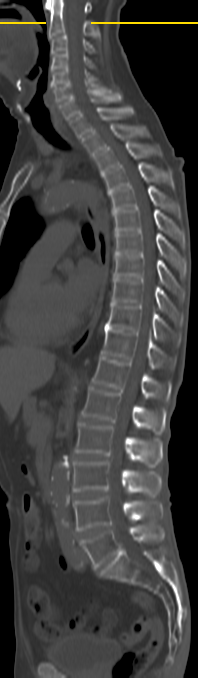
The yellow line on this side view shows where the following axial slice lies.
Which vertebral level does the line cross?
Level: C2.
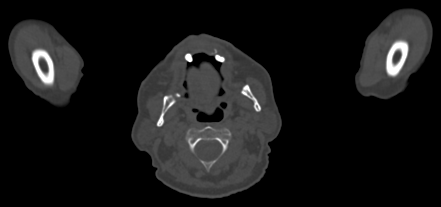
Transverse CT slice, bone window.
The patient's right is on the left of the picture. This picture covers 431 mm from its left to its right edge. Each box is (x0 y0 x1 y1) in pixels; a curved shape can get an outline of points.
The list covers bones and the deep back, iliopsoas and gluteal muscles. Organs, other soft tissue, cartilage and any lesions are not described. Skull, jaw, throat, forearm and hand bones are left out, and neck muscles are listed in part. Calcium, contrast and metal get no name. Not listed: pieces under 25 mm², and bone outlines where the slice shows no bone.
| Structure | Location |
|---|---|
| C2 vertebra | (186 127 231 152) and (201 161 214 171) |
| left humerus | (385 38 408 77) |
| right humerus | (32 47 54 86) |